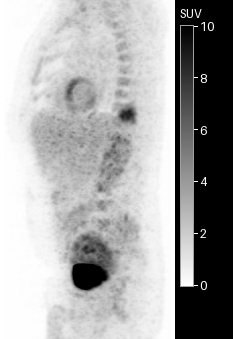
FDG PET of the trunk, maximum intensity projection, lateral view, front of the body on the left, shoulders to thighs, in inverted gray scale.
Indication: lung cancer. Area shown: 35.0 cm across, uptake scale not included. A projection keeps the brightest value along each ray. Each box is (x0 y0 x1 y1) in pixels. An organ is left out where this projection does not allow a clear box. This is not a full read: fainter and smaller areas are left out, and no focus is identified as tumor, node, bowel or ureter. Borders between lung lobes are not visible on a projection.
From top to bottom:
- Heart: (41 67 103 119); peak SUV 7.1 in this picture
- Liver: (28 111 129 198); projected value about SUV 3.1
- Urinary bladder: (68 260 112 297); peak above SUV 10, the top of the scale
- Kidney region: (88 125 136 201); peak SUV 7.0 in this picture
A focus of increased uptake lies at the level of the lower chest or upper abdomen, at (116 102 137 125); peak SUV 8.9 in this picture. A focus of increased uptake lies at the level of the lower neck, at (79 2 86 12); peak SUV 4.3 in this picture.
Further areas of uptake project over the abdomen or pelvis at (68 231 120 275); peak SUV 8.7 in this picture.